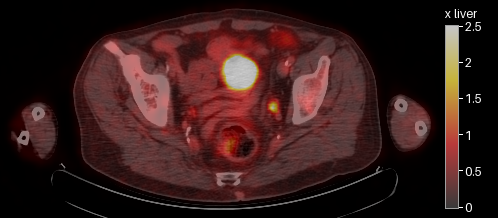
[18F]FDG PET/CT, axial view; PET fused with CT.
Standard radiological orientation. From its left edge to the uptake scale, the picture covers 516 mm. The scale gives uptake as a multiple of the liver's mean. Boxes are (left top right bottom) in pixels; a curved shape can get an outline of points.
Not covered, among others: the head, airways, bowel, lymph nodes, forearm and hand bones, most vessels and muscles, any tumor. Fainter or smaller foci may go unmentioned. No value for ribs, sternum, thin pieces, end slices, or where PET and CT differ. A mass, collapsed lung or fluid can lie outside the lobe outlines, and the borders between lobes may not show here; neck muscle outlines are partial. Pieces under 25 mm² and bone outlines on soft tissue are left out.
Pelvis.
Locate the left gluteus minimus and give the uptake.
Outline 340,57 344,57 346,61 338,92 318,117 330,86 334,63; mean uptake 0.3 times the liver's.
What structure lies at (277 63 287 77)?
Left external iliac vein.
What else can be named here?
Right external iliac artery: (166 62 170 70)
Right gluteus medius: (86 65 130 127); mean uptake 0.3 times the liver's
Left gluteus maximus: outline 357,117 354,142 349,152 312,163 276,181 249,181 253,173 307,136; mean uptake 0.2 times the liver's
Right external iliac vein: (169 65 175 75)
Sacrum: (208 170 249 184)
Right ilium: outline 109,42 125,55 137,56 139,65 146,74 162,76 166,80 167,101 163,125 153,123 143,114 119,57 105,46; mean uptake 0.5 times the liver's
Left external iliac artery: (285 57 293 65)
Left iliopsoas: (290 40 332 76); mean uptake 0.2 times the liver's
Right gluteus maximus: (101 123 207 187); mean uptake 0.3 times the liver's
Left ilium: (293 56 329 123); mean uptake 0.6 times the liver's
Right iliopsoas: outline 125,46 148,55 162,73 158,76 147,73 135,56 124,51; mean uptake 0.3 times the liver's
Left gluteus medius: (317 59 362 125); mean uptake 0.3 times the liver's
Right gluteus minimus: outline 106,55 114,61 141,113 141,118 126,107 115,89 103,63; mean uptake 0.3 times the liver's
There is also increased uptake at (224 55 256 88) (peak over 2.5 x liver, where the scale ends).